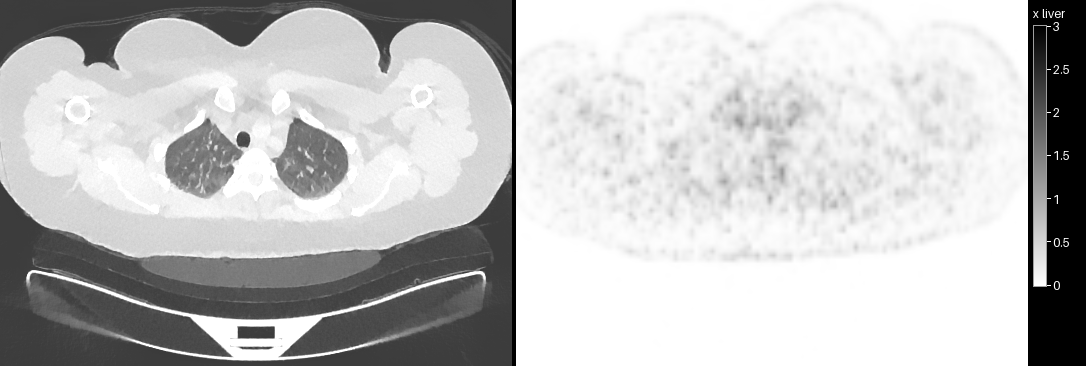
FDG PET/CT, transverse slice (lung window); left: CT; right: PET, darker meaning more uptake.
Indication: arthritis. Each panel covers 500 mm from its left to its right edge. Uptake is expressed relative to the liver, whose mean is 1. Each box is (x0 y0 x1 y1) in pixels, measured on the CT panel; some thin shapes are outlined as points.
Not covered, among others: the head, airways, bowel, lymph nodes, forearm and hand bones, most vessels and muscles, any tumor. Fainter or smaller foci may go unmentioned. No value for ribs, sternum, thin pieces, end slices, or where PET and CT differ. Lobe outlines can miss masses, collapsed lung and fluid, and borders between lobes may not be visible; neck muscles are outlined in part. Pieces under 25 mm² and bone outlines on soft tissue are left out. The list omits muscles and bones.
The slice passes through the chest.
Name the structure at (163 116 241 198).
Right upper lobe, mean uptake 0.3 times the liver's.
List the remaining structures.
Left upper lobe: (273 116 349 199); mean uptake 0.3 times the liver's